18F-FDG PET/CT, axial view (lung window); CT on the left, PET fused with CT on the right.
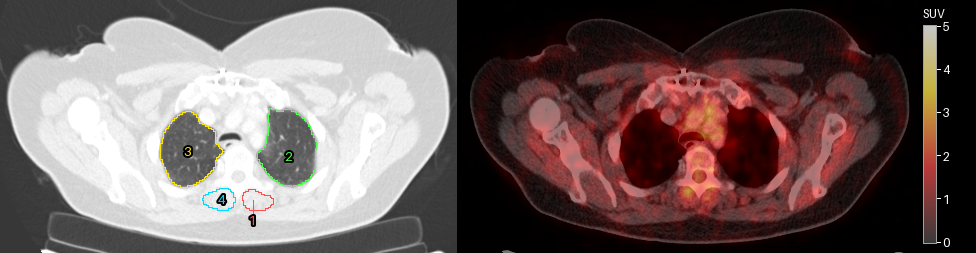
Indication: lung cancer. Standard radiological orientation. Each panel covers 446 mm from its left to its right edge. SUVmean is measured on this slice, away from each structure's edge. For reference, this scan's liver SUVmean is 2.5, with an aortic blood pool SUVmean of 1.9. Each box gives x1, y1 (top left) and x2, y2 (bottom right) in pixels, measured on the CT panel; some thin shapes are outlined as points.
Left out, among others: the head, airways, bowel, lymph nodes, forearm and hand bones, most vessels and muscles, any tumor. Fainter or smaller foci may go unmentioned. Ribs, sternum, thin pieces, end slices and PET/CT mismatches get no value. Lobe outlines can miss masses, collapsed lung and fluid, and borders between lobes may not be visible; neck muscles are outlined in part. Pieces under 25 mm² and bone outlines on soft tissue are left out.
Level of the thoracic inlet.
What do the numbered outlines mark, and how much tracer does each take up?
1: left paraspinal muscles, mean SUV 1.2
2: upper lobe of the left lung, mean SUV 0.7, well below the liver
3: upper lobe of the right lung, mean SUV 0.6, well below the liver
4: right paraspinal muscles, mean SUV 1.4
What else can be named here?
Right clavicle: x1=209 y1=94 x2=216 y2=101
Right humerus: x1=68 y1=98 x2=100 y2=132; mean SUV 0.7
Left scapula: outline 370,113 382,118 384,129 372,141 360,169 359,183 364,191 359,196 352,196 344,180 331,208 328,203 330,188 356,157 364,118; mean SUV 0.9
Right scapula: outline 101,121 117,143 120,158 135,167 147,181 153,204 140,180 128,170 120,176 124,200 116,201 111,197 115,188 110,172 101,162 97,147 84,141 81,135; mean SUV 0.9
Sternum: x1=206 y1=70 x2=260 y2=95
Vertebra: outline 237,148 245,149 251,155 251,176 267,188 265,193 253,185 238,196 228,185 217,185 215,190 209,188 214,181 225,176 226,155; mean SUV 2.0
Right ribs: x1=176 y1=84 x2=196 y2=112 and x1=148 y1=134 x2=158 y2=160 and x1=218 y1=164 x2=222 y2=172 and x1=160 y1=183 x2=188 y2=196
Left ribs: x1=268 y1=81 x2=288 y2=108 and x1=308 y1=115 x2=324 y2=142 and x1=303 y1=169 x2=325 y2=191